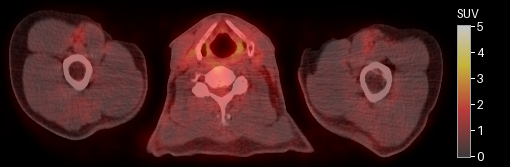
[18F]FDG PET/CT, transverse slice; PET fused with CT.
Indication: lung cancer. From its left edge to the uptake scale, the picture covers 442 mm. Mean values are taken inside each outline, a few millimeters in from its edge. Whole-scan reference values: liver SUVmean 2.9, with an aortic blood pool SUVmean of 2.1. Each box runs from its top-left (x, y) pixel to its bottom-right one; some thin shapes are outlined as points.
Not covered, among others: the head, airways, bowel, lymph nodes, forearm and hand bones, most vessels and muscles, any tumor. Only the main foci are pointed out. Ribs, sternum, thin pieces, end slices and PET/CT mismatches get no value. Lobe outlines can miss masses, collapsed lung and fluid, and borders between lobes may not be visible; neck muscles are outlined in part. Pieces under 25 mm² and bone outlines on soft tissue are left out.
Level of the middle cervical spine.
| Structure | Location | Uptake |
|---|---|---|
| left deep back muscles (part) | (234, 112) to (245, 125) | - |
| left humerus | (360, 62) to (391, 102) | SUVmean 0.7 |
| right humerus | (63, 54) to (91, 90) | SUVmean 0.8 |
| cervical vertebrae (parts of two levels) | (205, 66) to (233, 85) and (193, 72) to (199, 80) and outline (239, 77) (245, 78) (247, 87) (241, 93) (234, 93) (230, 97) (225, 103) (223, 113) (219, 101) (209, 94) (220, 98) (224, 97) (233, 90) (234, 83) and (196, 83) to (205, 88) and (193, 86) to (208, 96) | SUVmean 1.8 |